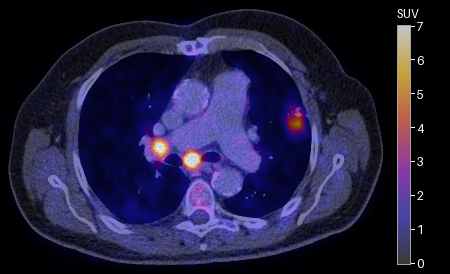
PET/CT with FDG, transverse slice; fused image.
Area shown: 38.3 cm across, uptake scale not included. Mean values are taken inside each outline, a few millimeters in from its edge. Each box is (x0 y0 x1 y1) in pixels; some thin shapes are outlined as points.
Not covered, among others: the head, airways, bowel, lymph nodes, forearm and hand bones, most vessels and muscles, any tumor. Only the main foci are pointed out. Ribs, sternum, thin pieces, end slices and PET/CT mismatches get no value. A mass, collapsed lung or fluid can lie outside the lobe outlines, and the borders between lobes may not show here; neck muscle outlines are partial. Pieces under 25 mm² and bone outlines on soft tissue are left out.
Thoracic level.
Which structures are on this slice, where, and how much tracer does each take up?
[{"structure": "left lower lobe", "location": "(226 167 305 217)", "uptake": "SUVmean 0.8"}, {"structure": "right lower lobe", "location": "(84 164 188 223)", "uptake": "SUVmean 1.0"}, {"structure": "left upper lobe", "location": "(223 50 310 172)", "uptake": "SUVmean 0.7"}, {"structure": "right upper lobe", "location": "(80 53 193 172)", "uptake": "SUVmean 0.6"}, {"structure": "aorta", "location": "(174 81 208 114) and (212 167 242 195)", "uptake": "SUVmean 1.3"}, {"structure": "pulmonary artery", "location": "(154 73 257 169)", "uptake": "SUVmean 1.4 outside the focus"}, {"structure": "left deep back muscles", "location": "(207 230 240 246)", "uptake": "SUVmean 1.0"}, {"structure": "right deep back muscles", "location": "(158 232 197 249)", "uptake": "SUVmean 0.8"}, {"structure": "left scapula", "location": "outline 336,154 343,157 342,164 323,185 316,204 298,223 300,215 313,204 321,184 332,170 333,158"}, {"structure": "right scapula", "location": "outline 52,175 56,176 66,187 69,202 77,215 90,222 95,230 72,212 64,191 49,182 48,178"}, {"structure": "sternum", "location": "(179 38 210 55)"}, {"structure": "vertebrae (parts of two levels)", "location": "outline 198,180 208,184 213,192 214,217 233,221 237,229 232,231 215,226 200,235 175,226 183,221 200,226 210,219 203,208 186,214 187,190 and (201 244 205 249)", "uptake": "SUVmean 2.0"}, {"structure": "right ribs", "location": "(78 70 100 106) and (73 155 89 197) and (101 216 131 232)"}, {"structure": "left ribs", "location": "(258 47 290 74) and (311 127 316 172) and (281 198 299 215) and (217 205 230 215) and (232 216 265 227)"}]
There is a focus of increased uptake in the chest, near the midline, next to the pulmonary artery (peak above SUV 7, the top of the scale), at (181 151 203 171). A focus of increased uptake lies at the edge of the pulmonary artery, at (152 139 167 160); peak above SUV 7, the top of the scale. A focus of increased uptake lies in the left lung field, in or next to the left upper lobe, at (288 112 303 131); peak SUV 6.1 in this picture.